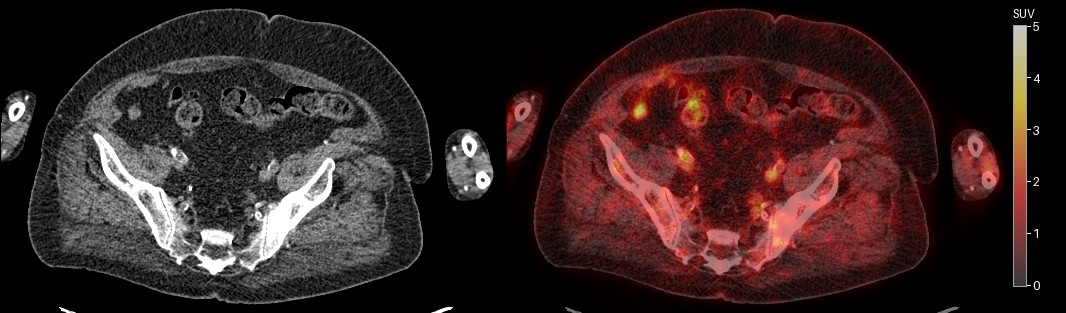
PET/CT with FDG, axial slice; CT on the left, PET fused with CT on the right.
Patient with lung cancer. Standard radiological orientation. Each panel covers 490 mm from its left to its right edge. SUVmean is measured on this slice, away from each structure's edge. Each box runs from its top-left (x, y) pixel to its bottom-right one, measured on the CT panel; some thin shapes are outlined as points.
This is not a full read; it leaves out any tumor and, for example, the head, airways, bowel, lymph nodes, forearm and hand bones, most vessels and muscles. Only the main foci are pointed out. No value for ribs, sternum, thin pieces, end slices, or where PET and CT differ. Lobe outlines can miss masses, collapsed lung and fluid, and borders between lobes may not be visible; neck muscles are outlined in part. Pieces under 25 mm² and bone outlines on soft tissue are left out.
The slice passes through the pelvis.
| Structure | Location | Uptake |
|---|---|---|
| left iliac artery | (268, 158) to (277, 172) | - |
| right iliac artery | (169, 146) to (187, 162) | - |
| left iliac vein | (260, 167) to (271, 180) | - |
| right iliac vein | (172, 157) to (182, 169) | - |
| left deep back muscles | (231, 267) to (239, 273) | - |
| right deep back muscles | (189, 263) to (200, 268) | - |
| left gluteus maximus | (258, 243) to (385, 282) | SUVmean 0.8 |
| right gluteus maximus | (60, 221) to (170, 271) | SUVmean 0.7 |
| left gluteus medius | (300, 167) to (388, 243) | SUVmean 1.1 |
| right gluteus medius | (60, 153) to (143, 228) | SUVmean 1.1 |
| left gluteus minimus | outline (345, 164) (359, 167) (356, 182) (337, 205) (315, 214) (312, 209) (335, 191) (338, 170) | SUVmean 1.0 |
| right gluteus minimus | outline (78, 140) (86, 140) (93, 146) (103, 171) (128, 195) (128, 200) (104, 188) (92, 176) (78, 154) | SUVmean 0.9 |
| left iliopsoas | (277, 138) to (348, 189) | SUVmean 1.1 |
| right iliopsoas | (104, 132) to (168, 183) | SUVmean 0.9 |
| left ilium | outline (326, 158) (331, 158) (334, 163) (328, 196) (297, 221) (270, 257) (264, 257) (269, 215) (286, 195) (307, 183) | SUVmean 1.5 |
| right ilium | outline (94, 133) (99, 133) (110, 144) (132, 175) (157, 187) (170, 220) (170, 233) (163, 245) (155, 239) (152, 227) (134, 198) (104, 171) | SUVmean 1.6 |
| sacrum | outline (163, 195) (171, 201) (176, 217) (187, 229) (180, 230) (183, 239) (195, 247) (203, 240) (201, 230) (220, 230) (233, 235) (230, 245) (235, 252) (248, 249) (265, 220) (263, 259) (251, 269) (241, 265) (237, 257) (214, 274) (201, 265) (194, 254) (188, 254) (178, 263) (167, 249) (172, 224) | SUVmean 1.2 |